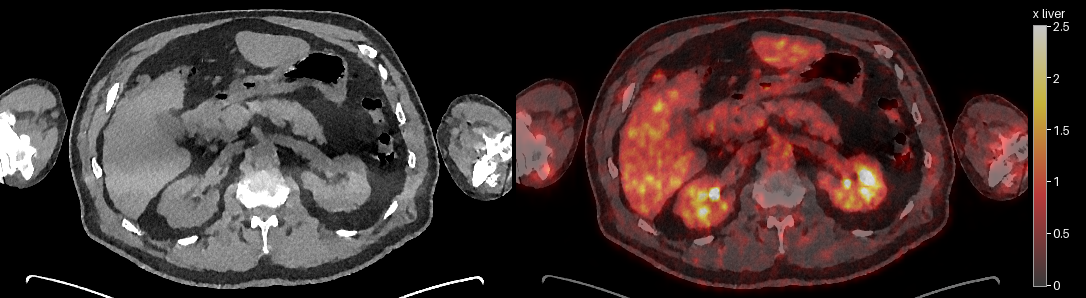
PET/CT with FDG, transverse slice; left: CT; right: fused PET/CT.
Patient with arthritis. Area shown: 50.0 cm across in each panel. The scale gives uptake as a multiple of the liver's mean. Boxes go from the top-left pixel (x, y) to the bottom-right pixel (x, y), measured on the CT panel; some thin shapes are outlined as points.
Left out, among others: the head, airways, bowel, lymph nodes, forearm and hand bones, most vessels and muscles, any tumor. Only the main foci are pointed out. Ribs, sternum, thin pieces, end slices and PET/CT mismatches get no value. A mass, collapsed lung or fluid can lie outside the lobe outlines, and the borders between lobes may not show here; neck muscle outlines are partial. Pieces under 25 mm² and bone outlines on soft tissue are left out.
Abdomen.
Gallbladder (153, 109) to (182, 139): mean uptake 0.5 times the liver's. Left kidney, (302, 155) to (370, 211), mean uptake 1.5 times the liver's. The right kidney is at (158, 177) to (217, 226). The liver is at (103, 74) to (186, 217) and (238, 31) to (309, 65), mean uptake on this slice 1.0 times the whole liver's mean. Pancreas (204, 97) to (323, 140): mean uptake 0.6 times the liver's. Stomach (229, 49) to (347, 99): mean uptake 0.3 times the liver's. Aorta, (252, 141) to (277, 166), mean uptake 0.9 times the liver's. Inferior vena cava: (219, 144) to (237, 159). The portal and splenic vein is at (227, 114) to (249, 128) and (264, 115) to (281, 125). The left deep back muscles are at (271, 222) to (350, 264), mean uptake 0.2 times the liver's. The right deep back muscles are at (177, 230) to (260, 267), mean uptake 0.2 times the liver's. Left psoas: (289, 187) to (299, 209). Right psoas (224, 188) to (239, 215): mean uptake 0.2 times the liver's. Left humerus, (471, 132) to (511, 188), mean uptake 0.3 times the liver's. The right humerus is at (0, 121) to (34, 177), mean uptake 0.2 times the liver's. Vertebra at (236, 193) to (272, 206) and outline (272, 216) (277, 218) (277, 226) (270, 226) (266, 233) (268, 254) (264, 254) (264, 238) (261, 229) (252, 228) (252, 220) (258, 218) (261, 221) (268, 221). Right ribs at (106, 87) to (117, 110) and (92, 158) to (100, 177) and (123, 219) to (140, 235) and (178, 236) to (196, 244). The left ribs are at (395, 104) to (405, 123) and (409, 151) to (414, 166) and (385, 202) to (396, 218) and (337, 230) to (356, 236).
Increased uptake in or close to the left kidney lies at (328, 179) to (334, 187), (343, 168) to (360, 186) and (345, 188) to (356, 199); brightest of these: peak above 2.5 times the liver's mean, the top of the scale. Increased uptake in or close to the right kidney lies at (183, 193) to (190, 199), (183, 208) to (191, 215) and (193, 188) to (203, 199); highest among them: peak above 2.5 times the liver's mean, the top of the scale.